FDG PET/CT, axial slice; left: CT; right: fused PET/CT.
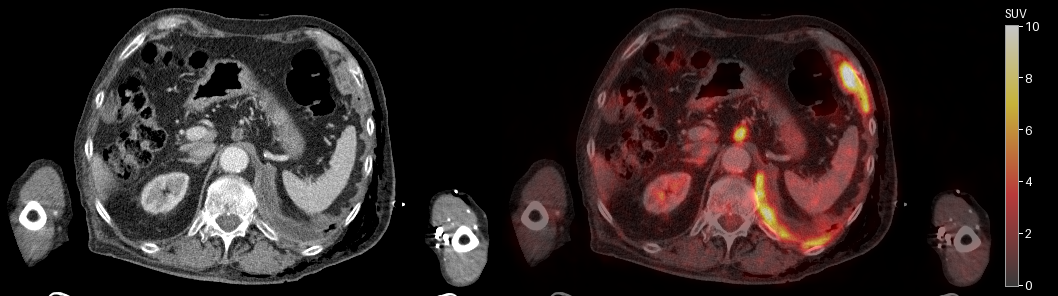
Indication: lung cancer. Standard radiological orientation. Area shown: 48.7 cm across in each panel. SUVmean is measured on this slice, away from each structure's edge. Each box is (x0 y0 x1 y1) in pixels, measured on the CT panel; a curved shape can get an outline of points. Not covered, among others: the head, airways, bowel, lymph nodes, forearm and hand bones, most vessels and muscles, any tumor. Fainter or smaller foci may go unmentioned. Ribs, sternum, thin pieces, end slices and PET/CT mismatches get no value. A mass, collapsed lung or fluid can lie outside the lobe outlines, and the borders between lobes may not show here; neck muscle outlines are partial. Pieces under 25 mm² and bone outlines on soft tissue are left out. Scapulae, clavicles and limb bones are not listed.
Abdomen.
The right adrenal gland is at (181 158 203 165). Gallbladder at (103 97 117 120). The right kidney is at (141 172 188 213), SUVmean 2.8. The liver is at (94 154 116 199) and (180 131 216 150) and (157 46 166 53). Spleen, (283 126 356 213), SUVmean 2.2. Stomach, outline 221,58 233,58 247,64 259,84 273,92 287,109 305,140 305,148 299,157 288,156 280,147 272,133 274,126 251,94 214,100 202,108 189,104 195,83 209,64, SUVmean 0.9. Aorta, (220 146 248 171), SUVmean 1.8. The inferior vena cava is at (189 143 214 159), SUVmean 2.5. Portal and splenic vein at (184 126 205 140). Left deep back muscles (232 240 291 271): SUVmean 1.0. The right deep back muscles are at (164 240 220 265), SUVmean 1.0. Vertebra (200 178 256 250): SUVmean 2.0. The right ribs are at (120 35 142 59) and (97 92 102 107) and (86 140 91 157) and (97 203 110 224) and (189 216 203 234) and (141 244 159 252). The left ribs are at (352 68 362 85) and (368 118 373 134) and (365 157 371 174) and (345 203 359 225) and (257 222 276 239) and (301 246 320 254).
On PET there is increased uptake at (155 192 161 200), in or next to the right kidney (peak SUV 5.0 in this picture).
There is increased uptake at (250 172 294 240), (336 60 367 113), (300 232 329 249) and (231 125 245 142) (highest among them: peak above SUV 10, the top of the scale).